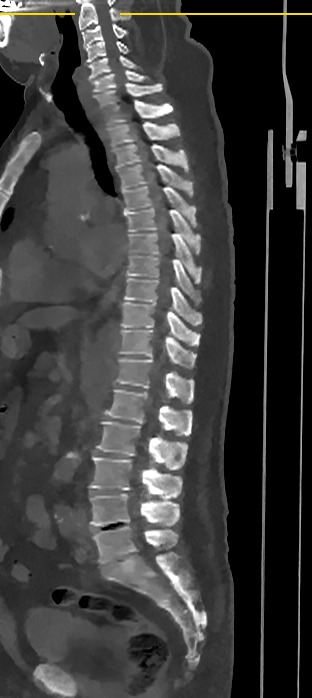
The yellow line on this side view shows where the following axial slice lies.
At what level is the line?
The line crosses the C2 vertebral body.
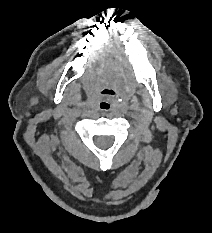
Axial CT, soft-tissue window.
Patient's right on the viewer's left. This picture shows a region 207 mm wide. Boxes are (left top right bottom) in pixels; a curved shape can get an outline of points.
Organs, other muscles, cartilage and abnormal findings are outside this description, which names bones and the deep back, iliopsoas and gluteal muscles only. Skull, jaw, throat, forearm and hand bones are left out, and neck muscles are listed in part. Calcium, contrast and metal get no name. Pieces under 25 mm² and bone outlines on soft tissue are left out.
| Structure | Location |
|---|---|
| C2 | (76 118 129 171) |